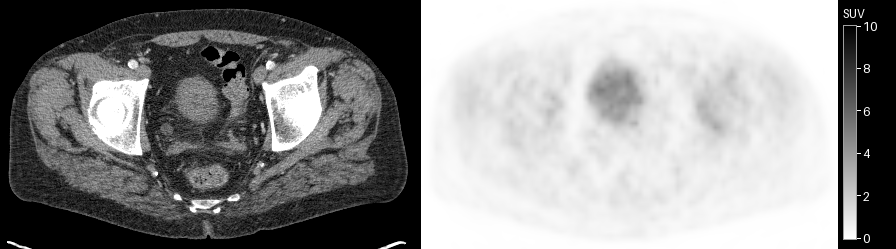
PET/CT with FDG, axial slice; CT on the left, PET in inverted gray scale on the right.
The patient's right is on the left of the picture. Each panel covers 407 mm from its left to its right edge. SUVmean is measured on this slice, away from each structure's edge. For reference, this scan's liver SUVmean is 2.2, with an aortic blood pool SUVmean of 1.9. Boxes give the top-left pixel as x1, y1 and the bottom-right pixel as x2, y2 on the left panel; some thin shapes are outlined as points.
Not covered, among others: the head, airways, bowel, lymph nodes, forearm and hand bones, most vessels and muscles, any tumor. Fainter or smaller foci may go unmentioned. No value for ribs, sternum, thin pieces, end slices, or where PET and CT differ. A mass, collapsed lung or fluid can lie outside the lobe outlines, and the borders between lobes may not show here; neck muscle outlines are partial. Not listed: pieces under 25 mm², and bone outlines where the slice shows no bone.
Pelvis.
| Structure | Location | Uptake |
|---|---|---|
| urinary bladder | x1=174 y1=76 x2=219 y2=123 | peak SUV 5.0 in this picture |
| left external iliac or femoral artery | x1=266 y1=61 x2=274 y2=69 | - |
| right external iliac or femoral artery | x1=128 y1=59 x2=138 y2=67 | - |
| left external iliac or femoral vein | x1=254 y1=65 x2=267 y2=83 | - |
| right external iliac or femoral vein | x1=135 y1=65 x2=150 y2=77 | - |
| left gluteus maximus | x1=240 y1=145 x2=370 y2=212 | SUVmean 0.6 |
| right gluteus maximus | x1=45 y1=151 x2=176 y2=218 | SUVmean 0.7 |
| left gluteus medius | x1=323 y1=78 x2=373 y2=152 | SUVmean 1.0 |
| right gluteus medius | x1=29 y1=87 x2=70 y2=150 | SUVmean 1.1 |
| left gluteus minimus | outline 336,71 347,76 347,104 324,138 305,149 303,145 316,129 331,100 332,76 | SUVmean 1.1 |
| right gluteus minimus | outline 62,84 67,85 71,101 101,144 80,140 62,117 58,107 58,87 | SUVmean 1.2 |
| left iliopsoas | x1=271 y1=48 x2=331 y2=78 | SUVmean 1.1 |
| right iliopsoas | x1=75 y1=55 x2=133 y2=80 | SUVmean 1.0 |
| left ilium and acetabulum | x1=263 y1=65 x2=321 y2=150 | SUVmean 1.9 |
| right ilium and acetabulum | x1=91 y1=79 x2=147 y2=154 | SUVmean 1.4 |
| sacrum | x1=189 y1=199 x2=221 y2=212 and x1=228 y1=195 x2=239 y2=200 and x1=174 y1=195 x2=181 y2=200 | - |
| right femur | x1=97 y1=99 x2=123 y2=126 | - |
On PET there is increased uptake at x1=173 y1=74 x2=214 y2=104, in or next to the urinary bladder (peak SUV 5.0 in this picture).